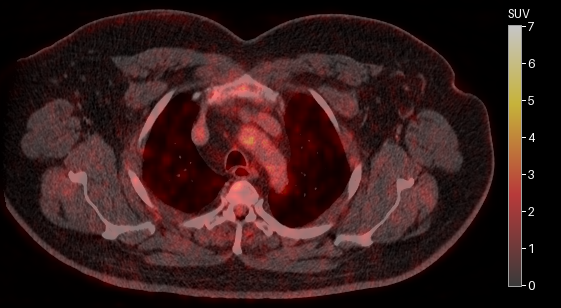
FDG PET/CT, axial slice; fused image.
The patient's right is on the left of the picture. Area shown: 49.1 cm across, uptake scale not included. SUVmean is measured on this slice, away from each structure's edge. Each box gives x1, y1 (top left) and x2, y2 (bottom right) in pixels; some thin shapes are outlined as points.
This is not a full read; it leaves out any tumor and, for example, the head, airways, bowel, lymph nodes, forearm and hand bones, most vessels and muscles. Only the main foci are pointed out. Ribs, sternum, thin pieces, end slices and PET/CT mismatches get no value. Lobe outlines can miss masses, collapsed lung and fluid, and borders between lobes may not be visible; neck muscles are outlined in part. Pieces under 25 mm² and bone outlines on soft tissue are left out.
The slice passes through the chest.
[{"structure": "upper lobe of the left lung", "location": "x1=269 y1=96 x2=348 y2=226", "uptake": "mean SUV 0.8"}, {"structure": "upper lobe of the right lung", "location": "x1=144 y1=96 x2=225 y2=212", "uptake": "mean SUV 0.8"}, {"structure": "aorta", "location": "outline 249,131 259,136 261,145 267,145 283,157 285,178 282,183 272,181 271,173 260,156 244,143 241,136"}, {"structure": "left paraspinal muscles", "location": "x1=244 y1=227 x2=276 y2=252", "uptake": "mean SUV 1.1"}, {"structure": "right paraspinal muscles", "location": "x1=197 y1=224 x2=233 y2=250", "uptake": "mean SUV 1.2"}, {"structure": "left scapula", "location": "outline 410,178 413,183 400,192 397,205 374,230 369,244 336,241 339,235 360,235 380,222 396,201 397,180"}, {"structure": "right scapula", "location": "outline 71,171 86,174 87,195 108,221 133,226 149,222 151,228 124,231 113,238 104,237 105,225 85,198 83,186 70,179", "uptake": "mean SUV 0.8"}, {"structure": "sternum", "location": "x1=212 y1=74 x2=273 y2=101"}, {"structure": "vertebrae (parts of two levels)", "location": "x1=226 y1=180 x2=257 y2=204 and x1=206 y1=205 x2=234 y2=227 and x1=246 y1=208 x2=254 y2=219 and x1=255 y1=222 x2=271 y2=235 and x1=234 y1=225 x2=240 y2=253", "uptake": "mean SUV 1.9"}, {"structure": "right ribs", "location": "outline 169,93 171,93 170,98 140,141 138,139 147,119 158,102 and x1=129 y1=171 x2=153 y2=207 and x1=184 y1=196 x2=225 y2=227"}, {"structure": "left ribs", "location": "x1=311 y1=91 x2=339 y2=130 and x1=348 y1=167 x2=360 y2=198 and outline 259,200 262,209 284,227 294,230 324,225 330,227 303,238 281,235 256,212 255,206"}]